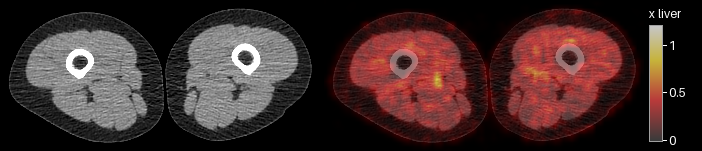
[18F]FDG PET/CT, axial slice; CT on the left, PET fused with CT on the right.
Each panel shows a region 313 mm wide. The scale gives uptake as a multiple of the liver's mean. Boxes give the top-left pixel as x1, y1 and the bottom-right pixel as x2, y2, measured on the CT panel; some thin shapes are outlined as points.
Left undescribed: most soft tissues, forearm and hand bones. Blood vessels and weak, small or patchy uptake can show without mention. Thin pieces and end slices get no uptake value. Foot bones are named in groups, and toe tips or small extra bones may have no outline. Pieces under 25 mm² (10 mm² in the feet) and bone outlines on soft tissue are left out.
Thighs.
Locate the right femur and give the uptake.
At x1=65 y1=48 x2=93 y2=78; mean uptake 0.1 times the liver's.
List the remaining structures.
Left femur: x1=231 y1=43 x2=260 y2=74; mean uptake 0.1 times the liver's